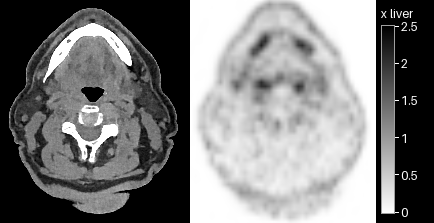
PET/CT with FDG, axial view; CT on the left, PET in inverted gray scale on the right.
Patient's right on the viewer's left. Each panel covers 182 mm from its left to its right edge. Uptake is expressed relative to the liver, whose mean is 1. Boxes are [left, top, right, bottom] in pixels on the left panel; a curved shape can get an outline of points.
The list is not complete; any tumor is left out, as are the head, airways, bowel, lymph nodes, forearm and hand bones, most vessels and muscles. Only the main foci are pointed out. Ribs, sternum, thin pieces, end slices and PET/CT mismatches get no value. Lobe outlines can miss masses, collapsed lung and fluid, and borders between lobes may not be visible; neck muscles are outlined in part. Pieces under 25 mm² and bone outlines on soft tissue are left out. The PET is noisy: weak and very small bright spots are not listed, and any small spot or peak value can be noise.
Level of the upper cervical spine.
The cervical vertebrae (parts of two levels) are at [83, 107, 96, 109] and [77, 111, 103, 126] and [63, 122, 74, 132] and [103, 125, 119, 136] and [68, 130, 76, 136] and [94, 133, 114, 144].
There is a focus of increased uptake at the level of the upper neck, over 4 cm in front of the spine (peak uptake 2.2 times the liver's mean), at [61, 34, 79, 55]. A focus of increased uptake lies at the level of the upper neck, right of the midline, in front of the spine, at [65, 79, 81, 89]; peak uptake 2.1 times the liver's mean. There is a focus of increased uptake at the level of the upper neck, over 4 cm in front of the spine (peak uptake 2.0 times the liver's mean), at [105, 39, 121, 53]. There is a focus of increased uptake at the level of the upper neck, left of the midline, in front of the spine (peak uptake 2.0 times the liver's mean), at [104, 81, 114, 92].